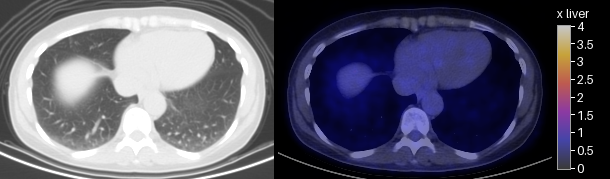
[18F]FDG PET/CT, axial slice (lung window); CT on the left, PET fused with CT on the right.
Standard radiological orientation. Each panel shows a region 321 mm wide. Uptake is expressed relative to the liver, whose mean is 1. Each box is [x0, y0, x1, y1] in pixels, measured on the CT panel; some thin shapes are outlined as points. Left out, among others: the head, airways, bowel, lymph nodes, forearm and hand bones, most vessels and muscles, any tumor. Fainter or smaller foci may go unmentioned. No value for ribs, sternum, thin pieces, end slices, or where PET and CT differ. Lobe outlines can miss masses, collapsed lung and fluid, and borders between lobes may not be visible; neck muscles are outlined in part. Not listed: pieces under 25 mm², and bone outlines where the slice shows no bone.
Thoracic level.
[{"structure": "liver", "location": "[68, 76, 73, 79]"}, {"structure": "left lower lobe", "location": "[155, 71, 242, 151] and [215, 43, 227, 56]", "uptake": "mean uptake 0.3 times the liver's"}, {"structure": "right lower lobe", "location": "[32, 51, 137, 150] and [91, 62, 102, 70]", "uptake": "mean uptake 0.4 times the liver's"}, {"structure": "right middle lobe", "location": "[46, 29, 129, 70]", "uptake": "mean uptake 0.3 times the liver's"}, {"structure": "left upper lobe", "location": "[207, 32, 242, 73]"}, {"structure": "myocardium", "location": "outline 191,33 203,34 213,45 213,58 207,70 196,81 182,88 168,89 158,85 153,80 152,71 176,43"}, {"structure": "right atrium", "location": "[117, 53, 145, 81]", "uptake": "mean uptake 0.6 times the liver's"}, {"structure": "left ventricle", "location": "[166, 38, 208, 81]", "uptake": "mean uptake 0.5 times the liver's"}, {"structure": "right ventricle", "location": "[128, 30, 190, 73]", "uptake": "mean uptake 0.6 times the liver's"}, {"structure": "aorta", "location": "[143, 93, 165, 115]", "uptake": "mean uptake 0.7 times the liver's"}, {"structure": "inferior vena cava", "location": "[115, 74, 140, 95]", "uptake": "mean uptake 0.7 times the liver's"}, {"structure": "left deep back muscles", "location": "[140, 148, 177, 164]", "uptake": "mean uptake 0.3 times the liver's"}, {"structure": "right deep back muscles", "location": "[101, 148, 132, 162]", "uptake": "mean uptake 0.3 times the liver's"}, {"structure": "vertebra", "location": "[123, 108, 150, 134] and [115, 138, 156, 153]", "uptake": "mean uptake 0.7 times the liver's"}, {"structure": "right ribs", "location": "[57, 26, 87, 38] and [35, 44, 46, 56] and [27, 65, 32, 78] and [27, 89, 31, 103] and [36, 124, 52, 144] and [73, 149, 99, 157]"}, {"structure": "left ribs", "location": "[193, 22, 214, 31] and [229, 39, 239, 52] and [241, 59, 247, 73] and [241, 86, 244, 105] and [220, 121, 237, 143] and [175, 150, 198, 158]"}]